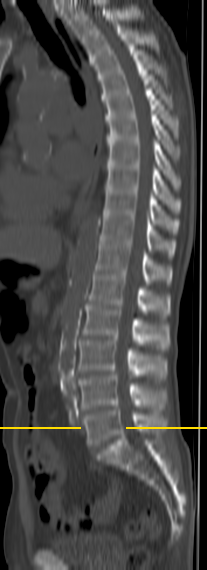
The yellow line on this side view shows where the following axial slice lies.
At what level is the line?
The line crosses the L5 vertebral body.
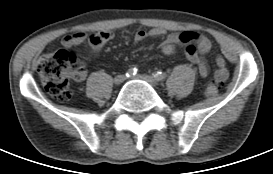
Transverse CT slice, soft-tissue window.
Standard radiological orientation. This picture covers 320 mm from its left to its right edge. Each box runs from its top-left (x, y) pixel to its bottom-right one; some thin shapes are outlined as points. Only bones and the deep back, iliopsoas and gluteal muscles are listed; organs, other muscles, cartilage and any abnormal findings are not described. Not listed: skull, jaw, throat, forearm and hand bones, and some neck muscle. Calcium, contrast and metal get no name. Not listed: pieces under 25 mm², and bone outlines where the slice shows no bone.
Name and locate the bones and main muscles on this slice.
[{"structure": "L5 vertebra", "location": "(102, 80) to (165, 117) and outline (149, 117) (157, 123) (159, 129) (149, 129) (140, 139) (142, 147) (138, 148) (137, 134) (119, 127) (126, 119) (139, 126)"}, {"structure": "left ilium", "location": "outline (243, 52) (249, 53) (253, 59) (256, 68) (254, 79) (204, 120) (188, 150) (182, 152) (179, 134) (185, 123) (186, 113) (212, 107) (232, 91) (240, 72)"}, {"structure": "right ilium", "location": "outline (26, 72) (50, 104) (65, 112) (91, 116) (94, 121) (92, 128) (98, 141) (95, 152) (70, 122) (21, 92) (20, 82)"}, {"structure": "sacrum", "location": "(172, 111) to (182, 122) and (94, 116) to (102, 123)"}, {"structure": "left deep back muscles", "location": "(146, 132) to (176, 157)"}, {"structure": "right deep back muscles", "location": "(102, 129) to (135, 157)"}, {"structure": "left gluteus maximus", "location": "(202, 141) to (209, 144)"}, {"structure": "right gluteus maximus", "location": "(75, 143) to (80, 147)"}, {"structure": "left gluteus medius", "location": "outline (250, 84) (253, 89) (236, 118) (211, 133) (202, 134) (205, 123)"}, {"structure": "right gluteus medius", "location": "outline (34, 103) (68, 122) (75, 129) (76, 135) (70, 135) (46, 121) (35, 110)"}, {"structure": "left psoas", "location": "(165, 66) to (193, 96)"}, {"structure": "left iliacus", "location": "outline (236, 73) (232, 87) (220, 100) (198, 109) (192, 106) (208, 97) (224, 92)"}, {"structure": "right psoas", "location": "(86, 72) to (112, 101)"}, {"structure": "right iliacus", "location": "(61, 107) to (76, 111)"}]